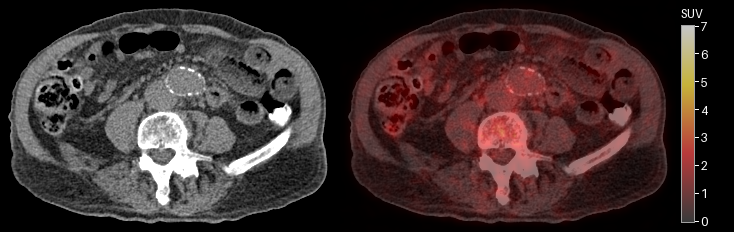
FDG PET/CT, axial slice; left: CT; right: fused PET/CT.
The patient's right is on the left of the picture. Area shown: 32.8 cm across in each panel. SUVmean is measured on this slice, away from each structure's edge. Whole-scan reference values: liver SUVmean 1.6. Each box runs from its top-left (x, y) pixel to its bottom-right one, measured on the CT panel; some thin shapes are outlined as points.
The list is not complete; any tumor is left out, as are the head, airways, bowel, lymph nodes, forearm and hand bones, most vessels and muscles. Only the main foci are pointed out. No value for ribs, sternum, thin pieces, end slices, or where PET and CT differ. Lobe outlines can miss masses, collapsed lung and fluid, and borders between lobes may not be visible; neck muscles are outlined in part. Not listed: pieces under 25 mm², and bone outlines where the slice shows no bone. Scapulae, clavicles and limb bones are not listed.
Level of the iliac crests.
[{"structure": "aorta", "location": "(166, 66) to (204, 105)", "uptake": "SUVmean 1.6, similar to the liver"}, {"structure": "inferior vena cava", "location": "(145, 82) to (170, 108)", "uptake": "SUVmean 1.3, below the liver"}, {"structure": "left deep back muscles", "location": "(171, 175) to (227, 213)", "uptake": "SUVmean 0.7"}, {"structure": "right deep back muscles", "location": "(97, 166) to (154, 208)", "uptake": "SUVmean 0.9"}, {"structure": "left psoas", "location": "(197, 115) to (231, 150)", "uptake": "SUVmean 0.9"}, {"structure": "right psoas", "location": "(106, 102) to (141, 148)", "uptake": "SUVmean 1.1"}, {"structure": "left hip bone", "location": "outline (288, 128) (290, 136) (287, 142) (268, 158) (242, 173) (228, 174) (223, 170) (235, 160) (264, 148)", "uptake": "SUVmean 1.2"}, {"structure": "vertebrae (parts of two levels)", "location": "(137, 112) to (211, 202) and (175, 168) to (184, 176)", "uptake": "SUVmean 2.1"}]